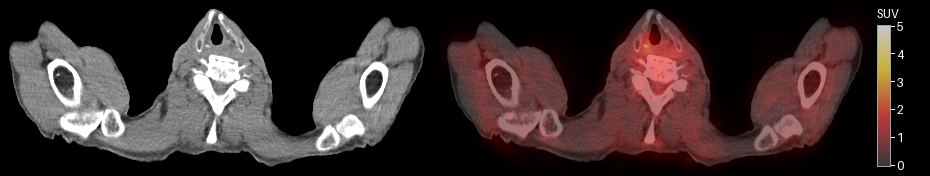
18F-FDG PET/CT, transverse slice; left: CT; right: fused PET/CT.
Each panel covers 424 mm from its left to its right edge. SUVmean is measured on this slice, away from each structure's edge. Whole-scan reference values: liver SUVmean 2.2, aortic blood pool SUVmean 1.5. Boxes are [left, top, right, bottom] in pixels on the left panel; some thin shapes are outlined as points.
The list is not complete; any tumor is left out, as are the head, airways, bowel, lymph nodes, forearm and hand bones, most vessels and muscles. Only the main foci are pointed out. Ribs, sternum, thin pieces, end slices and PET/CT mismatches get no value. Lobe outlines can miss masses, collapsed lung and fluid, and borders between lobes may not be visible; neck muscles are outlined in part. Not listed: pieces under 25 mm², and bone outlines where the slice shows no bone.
Level of the lower cervical spine.
On this slice:
- Left deep back muscles (part): [222, 107, 244, 138]; SUVmean about 0.7
- Right deep back muscles (part): [182, 99, 207, 136]; SUVmean about 0.7
- Left clavicle: [316, 126, 339, 149]; SUVmean about 0.5
- Right clavicle: [101, 110, 124, 135]; SUVmean about 0.6
- Left humerus: [360, 62, 387, 109]; SUVmean about 0.8
- Right humerus: [48, 58, 90, 111]; SUVmean about 0.6
- Left scapula: [337, 115, 365, 138]; SUVmean about 0.7
- Right scapula: [60, 98, 102, 137]; SUVmean about 0.7
- Vertebrae (parts of four levels): [214, 56, 230, 61] and [200, 56, 246, 81] and [193, 70, 203, 73] and outline 197,74 209,80 217,96 226,93 239,80 247,80 247,87 234,89 235,95 216,115 210,100 194,82 and [207, 123, 215, 142]; SUVmean about 1.6